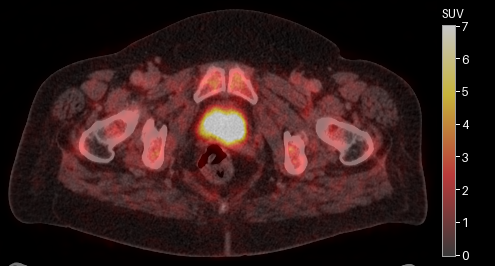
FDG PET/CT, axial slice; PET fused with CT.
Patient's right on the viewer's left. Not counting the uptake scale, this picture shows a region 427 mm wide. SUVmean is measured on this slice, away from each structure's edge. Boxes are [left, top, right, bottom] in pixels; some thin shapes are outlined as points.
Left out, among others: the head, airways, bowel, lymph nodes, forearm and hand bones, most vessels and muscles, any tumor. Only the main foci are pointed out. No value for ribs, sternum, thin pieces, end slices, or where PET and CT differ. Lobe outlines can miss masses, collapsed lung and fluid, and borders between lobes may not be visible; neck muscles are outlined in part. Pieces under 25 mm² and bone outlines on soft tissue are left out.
Pelvis.
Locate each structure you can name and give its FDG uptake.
Bladder, [198, 102, 245, 136], peak above the display maximum of SUV 7. Left femoral artery: [310, 80, 319, 89]. Right femoral artery at [131, 72, 141, 83]. Left gluteus maximus [245, 167, 386, 222]: mean SUV 0.7. The right gluteus maximus is at [65, 163, 199, 220], mean SUV 0.7. Left iliopsoas muscle [322, 97, 343, 116]: mean SUV 1.1. The right iliopsoas muscle is at [106, 87, 129, 108], mean SUV 1.1. Left ischium [284, 131, 306, 175]: mean SUV 2.2. The left pubis is at [228, 65, 257, 104], mean SUV 2.7. The right ischium is at [142, 125, 165, 168], mean SUV 2.2. Right pubis, [194, 65, 225, 102], mean SUV 2.6. Coccyx or lowest sacrum: [221, 205, 225, 211]. The left femur is at [316, 117, 373, 164], mean SUV 1.1. Right femur, [78, 110, 138, 162], mean SUV 1.2.